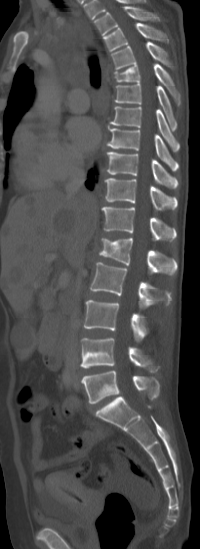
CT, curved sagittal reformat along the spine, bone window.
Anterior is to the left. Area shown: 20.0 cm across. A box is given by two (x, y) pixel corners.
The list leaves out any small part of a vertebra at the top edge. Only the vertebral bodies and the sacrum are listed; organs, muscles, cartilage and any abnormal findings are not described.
Vertebral bodies, top to bottom:
T2: (86, 0)-(102, 17) (cut by the top edge)
T3: (97, 16)-(114, 32)
T4: (106, 31)-(126, 49)
T5: (113, 49)-(134, 67)
T6: (117, 67)-(139, 81)
T7: (117, 85)-(141, 103)
T8: (115, 107)-(141, 126)
T9: (110, 130)-(139, 148)
T10: (109, 152)-(139, 174)
T11: (107, 179)-(136, 202)
T12: (105, 208)-(134, 231)
L1: (103, 239)-(131, 262)
L2: (92, 265)-(125, 293)
L3: (85, 301)-(117, 328)
L4: (82, 338)-(113, 367)
L5: (84, 371)-(117, 402)
Sacrum and coccyx: (96, 397)-(179, 535)